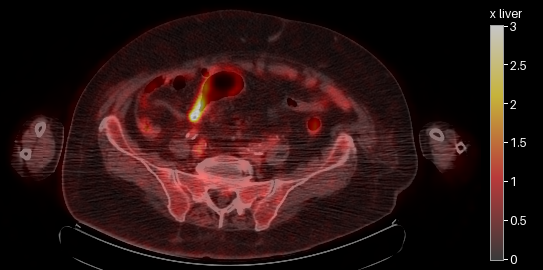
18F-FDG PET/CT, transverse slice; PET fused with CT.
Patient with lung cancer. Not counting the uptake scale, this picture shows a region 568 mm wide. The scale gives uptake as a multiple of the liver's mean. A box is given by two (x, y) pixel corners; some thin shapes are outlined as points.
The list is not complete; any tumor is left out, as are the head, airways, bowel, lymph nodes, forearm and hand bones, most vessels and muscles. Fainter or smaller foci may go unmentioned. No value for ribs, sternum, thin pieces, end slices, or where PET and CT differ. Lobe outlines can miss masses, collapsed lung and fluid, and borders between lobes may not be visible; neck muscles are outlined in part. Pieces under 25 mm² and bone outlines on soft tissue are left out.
Pelvis.
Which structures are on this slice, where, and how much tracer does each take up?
Left iliac artery: (250, 136)-(278, 154). Right iliac artery: (187, 130)-(197, 139). Left iliac vein: (239, 148)-(261, 164). Right iliac vein at (192, 145)-(202, 156). The left deep back muscles are at (227, 216)-(250, 230), mean uptake 0.3 times the liver's. The right deep back muscles are at (189, 207)-(215, 227), mean uptake 0.5 times the liver's. The left gluteus maximus is at (277, 208)-(299, 222). Right gluteus maximus at (144, 197)-(164, 214). Left gluteus medius outline (350, 160) (353, 163) (352, 174) (340, 189) (293, 208) (284, 207) (296, 189) (336, 170): mean uptake 0.4 times the liver's. Right gluteus medius, outline (102, 142) (106, 142) (155, 180) (161, 187) (164, 198) (158, 199) (109, 172) (102, 159), mean uptake 0.4 times the liver's. Left iliacus outline (330, 141) (333, 144) (325, 165) (297, 177) (281, 176) (317, 157): mean uptake 0.4 times the liver's. Left psoas, (266, 144)-(288, 165), mean uptake 0.3 times the liver's. The right iliacus is at outline (132, 143) (143, 152) (153, 153) (165, 159) (170, 164) (163, 166) (150, 161) (135, 150). Right psoas (170, 140)-(189, 156): mean uptake 0.4 times the liver's. The left ilium is at outline (341, 133) (352, 139) (354, 147) (344, 164) (320, 172) (291, 189) (268, 226) (256, 230) (253, 214) (259, 202) (272, 191) (275, 180) (300, 179) (320, 168) (329, 159), mean uptake 0.7 times the liver's. Right ilium outline (110, 115) (117, 119) (126, 144) (134, 152) (157, 167) (175, 170) (174, 179) (189, 203) (183, 221) (176, 220) (170, 213) (168, 198) (157, 178) (139, 160) (116, 148) (99, 129) (102, 120): mean uptake 0.8 times the liver's. Sacrum, (175, 169)-(273, 224), mean uptake 0.9 times the liver's. Vertebra: (202, 156)-(247, 171).
There is also increased uptake at (190, 98)-(203, 120) (peak above 3 times the liver's mean, the top of the scale), outside the named organs.